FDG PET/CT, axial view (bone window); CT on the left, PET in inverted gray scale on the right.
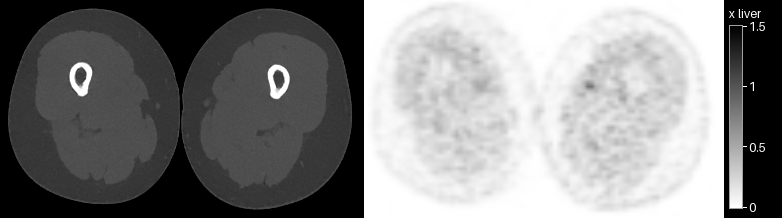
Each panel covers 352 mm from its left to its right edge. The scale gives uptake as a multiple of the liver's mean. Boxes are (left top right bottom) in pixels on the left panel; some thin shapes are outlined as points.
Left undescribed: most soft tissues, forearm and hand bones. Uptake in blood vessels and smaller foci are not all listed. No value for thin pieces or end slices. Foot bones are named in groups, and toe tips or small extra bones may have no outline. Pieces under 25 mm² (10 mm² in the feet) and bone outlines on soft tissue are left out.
Thigh level.
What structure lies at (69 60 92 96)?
Right femur, about 0.2 x liver.
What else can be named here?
Left femur: (267 61 290 99); about 0.2 x liver